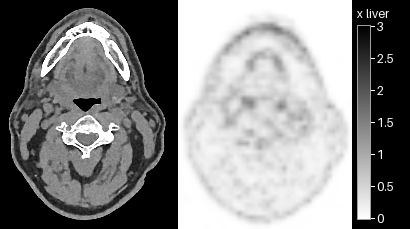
18F-FDG PET/CT, axial slice; CT on the left, PET in inverted gray scale on the right.
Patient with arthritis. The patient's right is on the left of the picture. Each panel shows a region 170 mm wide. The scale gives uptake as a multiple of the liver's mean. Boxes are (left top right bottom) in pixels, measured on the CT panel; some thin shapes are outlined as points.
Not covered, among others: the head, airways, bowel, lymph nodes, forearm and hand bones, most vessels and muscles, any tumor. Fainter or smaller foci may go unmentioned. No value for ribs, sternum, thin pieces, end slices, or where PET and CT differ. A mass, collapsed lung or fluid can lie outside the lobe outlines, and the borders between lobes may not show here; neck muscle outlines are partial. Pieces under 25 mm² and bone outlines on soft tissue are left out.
Level of the middle cervical spine.
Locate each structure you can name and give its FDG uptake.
Cervical vertebra: outline 85,115 93,116 104,133 110,131 111,125 118,125 118,129 110,132 112,143 94,147 89,160 82,158 78,147 65,144 62,132 56,129 64,124 69,132; mean uptake 0.5 times the liver's
A focus of increased uptake lies at the level of the middle of the neck, over 4 cm in front of the spine, near the midline, at (90 27 102 32); peak uptake 1.6 times the liver's mean.